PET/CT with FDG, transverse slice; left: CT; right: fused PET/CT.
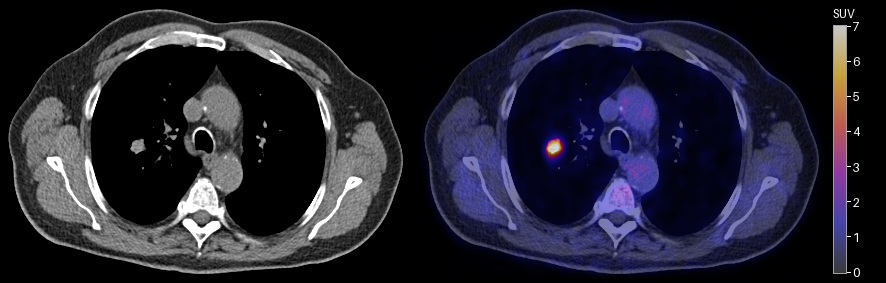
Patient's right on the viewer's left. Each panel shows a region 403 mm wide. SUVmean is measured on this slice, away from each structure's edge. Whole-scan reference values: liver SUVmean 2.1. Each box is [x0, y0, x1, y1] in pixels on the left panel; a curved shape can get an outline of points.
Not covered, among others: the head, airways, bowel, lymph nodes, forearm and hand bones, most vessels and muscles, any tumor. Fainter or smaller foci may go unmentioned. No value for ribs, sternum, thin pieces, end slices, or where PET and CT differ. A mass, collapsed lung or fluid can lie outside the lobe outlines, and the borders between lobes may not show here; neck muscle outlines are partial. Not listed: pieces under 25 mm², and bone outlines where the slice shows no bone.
Thoracic level.
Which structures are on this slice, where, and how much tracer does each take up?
[{"structure": "left lower lobe", "location": "[226, 178, 316, 234]", "uptake": "SUVmean about 0.3, well below the liver"}, {"structure": "right lower lobe", "location": "[108, 192, 184, 223]", "uptake": "SUVmean about 0.3, well below the liver"}, {"structure": "left upper lobe", "location": "[217, 52, 324, 188]", "uptake": "SUVmean about 0.3, well below the liver"}, {"structure": "right upper lobe", "location": "[91, 46, 214, 200]", "uptake": "SUVmean about 0.4, well below the liver"}, {"structure": "aorta", "location": "[201, 86, 239, 129] and [211, 157, 242, 193]", "uptake": "SUVmean about 1.6, below the liver"}, {"structure": "left deep back muscles", "location": "[206, 234, 239, 254]", "uptake": "SUVmean about 0.7"}, {"structure": "right deep back muscles", "location": "[158, 231, 194, 251]", "uptake": "SUVmean about 0.8"}, {"structure": "left scapula", "location": "outline 352,176 359,178 360,183 344,194 334,213 318,227 310,238 310,233 315,225 333,210 347,180"}, {"structure": "right scapula", "location": "outline 54,156 61,160 71,191 78,201 92,213 98,228 93,226 91,215 70,194 62,174 48,163 47,159"}, {"structure": "sternum", "location": "[197, 34, 225, 49]"}, {"structure": "vertebra", "location": "[186, 180, 217, 214] and [183, 220, 219, 245]", "uptake": "SUVmean about 1.7"}, {"structure": "right ribs", "location": "[126, 41, 152, 59] and [86, 84, 99, 119] and outline 86,160 93,169 94,179 102,195 103,206 107,213 98,205 89,186 and [178, 203, 183, 212] and [174, 209, 184, 221]"}, {"structure": "left ribs", "location": "[271, 55, 291, 69] and [317, 90, 330, 129] and [300, 186, 324, 225] and [220, 214, 225, 223]"}]
There is a focus of increased uptake in the right lung field, in or next to the right upper lobe (peak over SUV 7, where the scale ends), at [130, 139, 147, 157].